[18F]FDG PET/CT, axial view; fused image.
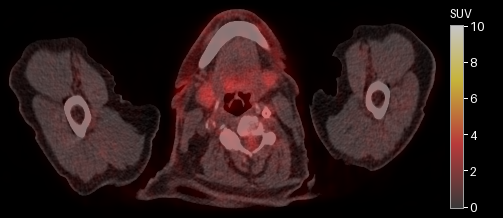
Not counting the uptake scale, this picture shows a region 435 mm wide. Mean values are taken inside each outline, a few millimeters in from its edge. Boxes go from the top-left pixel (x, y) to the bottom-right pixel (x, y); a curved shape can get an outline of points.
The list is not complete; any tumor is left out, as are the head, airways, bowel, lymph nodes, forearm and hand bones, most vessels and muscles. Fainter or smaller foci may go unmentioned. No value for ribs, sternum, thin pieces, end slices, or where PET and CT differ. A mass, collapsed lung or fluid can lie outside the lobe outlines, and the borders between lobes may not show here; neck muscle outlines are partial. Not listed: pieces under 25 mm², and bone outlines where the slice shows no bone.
Level of the middle cervical spine.
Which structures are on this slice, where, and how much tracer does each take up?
Left humerus, (366, 80) to (389, 118), SUVmean about 0.9. Right humerus (64, 95) to (90, 137): SUVmean about 0.8. The cervical vertebrae (parts of two levels) are at (239, 116) to (257, 127) and (253, 124) to (261, 133) and outline (221, 127) (225, 127) (234, 133) (240, 146) (249, 151) (251, 155) (237, 147) (230, 147) (229, 149) (224, 146) (219, 138) (224, 130) and (238, 127) to (246, 135) and (253, 133) to (275, 152).
There is a focus of increased uptake at the level of the middle of the neck, right of the midline, in front of the spine (peak SUV 3.5 in this picture), at (224, 78) to (247, 91). There is a focus of increased uptake at the level of the middle of the neck, right of the midline, in front of the spine (peak SUV 3.5 in this picture), at (200, 85) to (214, 106). Focal uptake at the level of the middle of the neck, left of the midline, in front of the spine, at (263, 74) to (274, 85): peak SUV 3.3 in this picture.